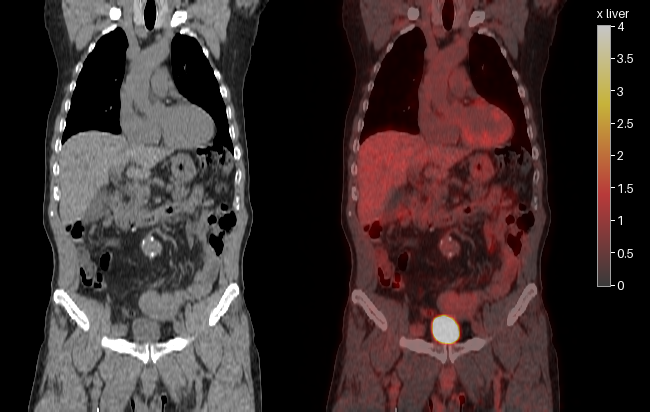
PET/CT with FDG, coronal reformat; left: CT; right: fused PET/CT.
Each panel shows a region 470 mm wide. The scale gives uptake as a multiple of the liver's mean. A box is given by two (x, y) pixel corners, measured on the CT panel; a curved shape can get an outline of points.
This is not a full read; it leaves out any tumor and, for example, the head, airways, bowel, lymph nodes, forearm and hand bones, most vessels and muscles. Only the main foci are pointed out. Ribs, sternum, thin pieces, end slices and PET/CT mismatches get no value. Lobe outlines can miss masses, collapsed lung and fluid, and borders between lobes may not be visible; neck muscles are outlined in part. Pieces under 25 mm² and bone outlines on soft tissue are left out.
The plane lies in the middle of the trunk.
Anatomy and uptake:
Urinary bladder: (133, 318)-(160, 342); peak above 4 times the liver's mean, the top of the scale
Gallbladder: (84, 190)-(108, 221); mean uptake 0.6 times the liver's
Liver: (59, 131)-(171, 224); here 1.0 times the whole liver's mean
Right lower lobe: (63, 122)-(120, 143)
Right middle lobe: (67, 97)-(119, 127); mean uptake 0.2 times the liver's
Left upper lobe: (172, 34)-(231, 149); mean uptake 0.2 times the liver's
Right upper lobe: (71, 28)-(127, 102); mean uptake 0.2 times the liver's
Pancreas: (123, 194)-(147, 217) and (171, 181)-(189, 199); mean uptake 0.6 times the liver's
Stomach: (170, 153)-(196, 183); mean uptake 0.9 times the liver's
Left thyroid lobe: (155, 3)-(166, 30)
Right thyroid lobe: (133, 0)-(143, 27); mean uptake 0.6 times the liver's
Myocardium: outline (177, 103) (195, 103) (196, 106) (201, 106) (210, 115) (214, 125) (214, 133) (204, 146) (191, 146) (190, 149) (185, 149) (184, 146) (168, 146) (167, 143) (164, 143) (160, 128) (172, 140) (183, 140) (184, 144) (190, 144) (191, 140) (201, 140) (202, 137) (206, 136) (208, 130) (207, 122) (199, 111) (194, 111) (193, 108) (180, 108) (179, 111) (176, 111) (175, 108) (169, 108) (169, 106) (176, 106)
Right atrium: (120, 106)-(157, 143); mean uptake 0.7 times the liver's
Left ventricle: (157, 109)-(207, 143); mean uptake 0.8 times the liver's
Aorta: (130, 44)-(169, 111) and (142, 237)-(157, 255); mean uptake 0.7 times the liver's
Left iliac artery: (174, 290)-(186, 302)
Right external iliac or femoral artery: (111, 325)-(116, 330)
Left iliac or femoral vein: (174, 321)-(184, 333); mean uptake 0.6 times the liver's
Right iliac or femoral vein: (114, 328)-(125, 336)
Inferior vena cava: (128, 137)-(143, 146)
Portal and splenic vein: (125, 184)-(148, 193) and (111, 165)-(122, 174) and (166, 184)-(171, 189)
Pulmonary artery: (150, 72)-(167, 96); mean uptake 0.7 times the liver's
Left gluteus minimus: (229, 300)-(235, 311)
Left iliopsoas: (185, 290)-(223, 370); mean uptake 0.3 times the liver's
Right iliopsoas: (75, 297)-(108, 342) and (73, 353)-(94, 374); mean uptake 0.4 times the liver's
Left ilium: outline (230, 284) (236, 284) (237, 296) (231, 300) (226, 311) (219, 315) (215, 324) (210, 324) (210, 315) (218, 308); mean uptake 0.3 times the liver's
Left pubic bone: (150, 337)-(187, 361); mean uptake 0.4 times the liver's
Right ilium: outline (56, 290) (64, 290) (66, 296) (74, 303) (78, 311) (82, 312) (88, 321) (87, 330) (77, 324) (76, 318) (71, 317) (64, 305) (58, 305) (55, 302) (54, 293); mean uptake 0.4 times the liver's
Right pubic bone: (102, 337)-(148, 361); mean uptake 0.3 times the liver's
Left clavicle: (172, 12)-(186, 27)
Right clavicle: (110, 9)-(119, 18)
Right ribs: (103, 25)-(114, 33) and (89, 44)-(94, 52) and (76, 66)-(81, 71) and (70, 81)-(75, 90) and (65, 100)-(69, 111) and (60, 122)-(64, 130) and (55, 140)-(60, 152) and (54, 162)-(58, 174) and (54, 187)-(56, 196)
Left ribs: (183, 28)-(195, 36) and (203, 47)-(207, 55) and (214, 69)-(219, 80) and (220, 87)-(226, 96) and (227, 109)-(230, 118) and (229, 128)-(234, 136) and (234, 147)-(239, 158) and (235, 172)-(240, 180)